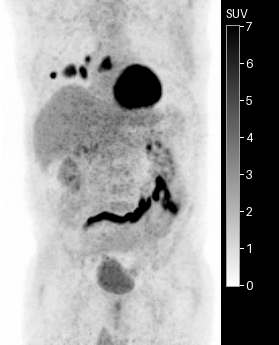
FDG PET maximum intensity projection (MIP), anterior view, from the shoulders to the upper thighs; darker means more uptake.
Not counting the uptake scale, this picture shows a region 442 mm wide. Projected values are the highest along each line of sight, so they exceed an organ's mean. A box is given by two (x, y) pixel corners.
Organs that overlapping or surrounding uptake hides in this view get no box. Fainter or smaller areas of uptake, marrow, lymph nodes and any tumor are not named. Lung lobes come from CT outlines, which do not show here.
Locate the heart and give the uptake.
At (86, 58)-(163, 111); peak above SUV 7, the top of the scale.
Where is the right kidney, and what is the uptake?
At (54, 143)-(95, 195); peak SUV 5.3 in this picture.
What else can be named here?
Liver: (32, 85)-(146, 176); projected value about SUV 3.0
Left kidney: (140, 136)-(181, 194); peak above SUV 7, the top of the scale
A focus of increased uptake lies in the chest, right of the midline, at (49, 71)-(57, 80); peak above SUV 7, the top of the scale. A focus of increased uptake lies in the chest, right of the midline, at (78, 64)-(88, 80); peak above SUV 7, the top of the scale. Focal uptake in the chest, near the midline, at (97, 55)-(117, 73): peak above SUV 7, the top of the scale. Focal uptake in the right lung field, in or next to the right middle lobe, at (61, 64)-(77, 78): peak above SUV 7, the top of the scale. Focal uptake in the chest, right of the midline, at (84, 55)-(91, 63): peak above SUV 7, the top of the scale.
There is also increased uptake at (83, 173)-(179, 228) and (99, 263)-(130, 294) on this projection (brightest of these: peak above SUV 7, the top of the scale).